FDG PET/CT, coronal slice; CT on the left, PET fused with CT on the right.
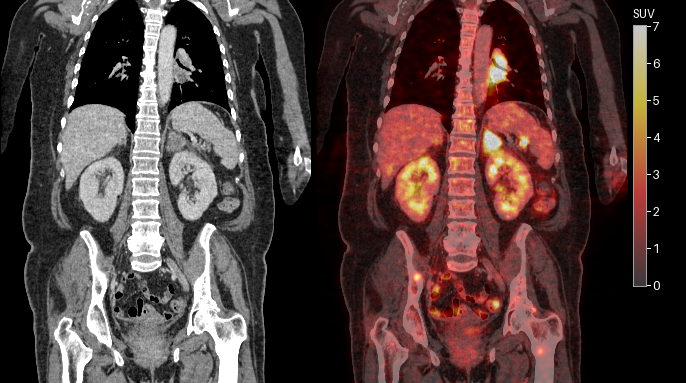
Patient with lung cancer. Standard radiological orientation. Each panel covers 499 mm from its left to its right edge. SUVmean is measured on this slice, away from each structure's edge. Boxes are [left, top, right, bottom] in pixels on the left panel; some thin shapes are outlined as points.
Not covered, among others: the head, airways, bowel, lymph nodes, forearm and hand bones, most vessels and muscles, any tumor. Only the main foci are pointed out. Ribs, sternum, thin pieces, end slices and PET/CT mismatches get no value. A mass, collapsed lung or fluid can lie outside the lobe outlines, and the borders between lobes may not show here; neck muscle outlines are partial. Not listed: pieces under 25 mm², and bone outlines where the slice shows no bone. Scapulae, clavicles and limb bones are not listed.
The plane lies in the back part of the trunk.
Anatomy and uptake:
- Right adrenal gland: [118, 136, 126, 146]
- Left kidney: [169, 151, 217, 220]; SUVmean 3.9
- Right kidney: [79, 157, 123, 221]; SUVmean 4.0
- Liver: [61, 104, 126, 189]; SUVmean 2.3
- Left lower lobe: [183, 63, 229, 110] and [168, 97, 177, 110]; SUVmean 0.7
- Right lower lobe: [69, 42, 142, 131]; SUVmean 0.7
- Right middle lobe: [80, 63, 87, 68]
- Left upper lobe: [166, 0, 222, 73]; SUVmean 0.6
- Right upper lobe: [82, 0, 142, 62]; SUVmean 0.6
- Pancreas: [197, 146, 201, 148] and [204, 146, 208, 150]
- Spleen: [171, 102, 237, 168]; SUVmean 2.5 away from the focus
- Aorta: [157, 26, 175, 105]; SUVmean 1.6
- Left iliac or femoral vein: outline 168,256 187,280 187,290 183,290 177,277 169,268 166,260; SUVmean 1.6
- Portal and splenic vein: [191, 136, 196, 142]
- Left gluteus medius: [210, 233, 243, 308]; SUVmean 0.8
- Right gluteus medius: [56, 237, 87, 316]; SUVmean 0.7
- Left gluteus minimus: outline 210,272 215,272 217,290 221,299 225,302 227,310 218,305 214,300 210,288; SUVmean 0.6
- Right gluteus minimus: outline 88,287 90,289 90,298 88,305 81,316 76,316 85,303
- Left iliopsoas: outline 160,166 168,201 179,222 182,253 187,258 190,247 194,243 198,244 203,250 201,271 194,282 185,275 182,264 169,247 160,206; SUVmean 1.1
- Right psoas: [110, 176, 130, 244]; SUVmean 1.0
- Right iliopsoas: [97, 249, 111, 271]
- Left hip bone: outline 207,222 215,226 209,239 208,280 210,297 215,302 217,310 200,312 194,319 194,324 198,331 192,331 188,335 186,328 188,327 194,301 194,284 197,277 204,270 205,254 204,248 200,244 200,234 and [173, 349, 178, 361]; SUVmean 1.6
- Right hip bone: outline 82,230 86,230 89,233 95,244 95,263 105,277 106,284 101,298 101,306 107,322 109,338 111,339 111,345 109,346 99,341 87,326 87,313 92,300 93,274 88,247 80,235 and [113, 351, 123, 365]; SUVmean 1.6 outside the focus
- Sacrum: [131, 260, 159, 271]; SUVmean 2.0
- Vertebrae (parts of 16 levels): [161, 0, 164, 3] and [144, 9, 161, 21] and [144, 22, 160, 35] and [143, 36, 157, 47] and [143, 48, 154, 60] and [141, 62, 154, 73] and [141, 74, 154, 86] and [139, 89, 156, 101] and [136, 102, 158, 116] and [135, 119, 158, 133] and [133, 136, 158, 152] and [131, 156, 158, 173] and [132, 177, 158, 195] and [132, 199, 159, 217] and [129, 221, 160, 238] and [127, 239, 163, 255]; SUVmean 2.3
- Right ribs: [141, 7, 145, 11] and [92, 15, 96, 21] and [84, 31, 89, 40] and [79, 47, 84, 55] and [74, 63, 79, 73] and [71, 78, 76, 88] and [68, 96, 72, 106] and [61, 117, 64, 127] and [57, 143, 61, 151] and [60, 169, 62, 175]
- Left ribs: [195, 2, 206, 11] and [163, 9, 165, 15] and [214, 26, 218, 35] and [219, 44, 224, 53] and [223, 59, 227, 67] and [225, 74, 229, 82] and [228, 89, 231, 99] and [230, 108, 234, 118] and [236, 130, 239, 140] and [240, 153, 243, 161] and [235, 177, 238, 181]
On PET there is increased uptake at [166, 129, 187, 177], [185, 201, 199, 211] and [200, 174, 211, 194], in or next to the left kidney (brightest of these: peak above SUV 7, the top of the scale). Increased uptake in or close to the right kidney lies at [85, 156, 120, 197] and [92, 198, 110, 213]; highest among them: peak SUV 6.8 in this picture.
Increased uptake in the chest, left of the midline, next to the aorta and the left lower lobe covers [171, 52, 191, 95] (peak above SUV 7, the top of the scale). Focal uptake at the edge of the spleen, at [203, 136, 212, 146]: peak above SUV 7, the top of the scale. A focus of increased uptake lies in the right hip bone, at [98, 274, 102, 279]; peak SUV 5.7 in this picture.
There is also increased uptake at [177, 301, 182, 307] and [119, 287, 121, 292] (brightest of these: peak above SUV 7, the top of the scale).